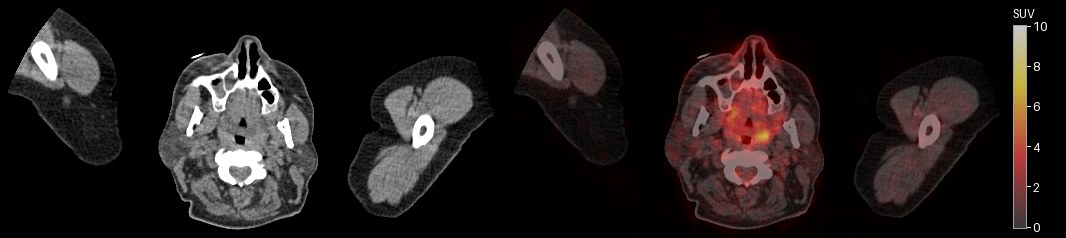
18F-FDG PET/CT, axial slice; left: CT; right: fused PET/CT.
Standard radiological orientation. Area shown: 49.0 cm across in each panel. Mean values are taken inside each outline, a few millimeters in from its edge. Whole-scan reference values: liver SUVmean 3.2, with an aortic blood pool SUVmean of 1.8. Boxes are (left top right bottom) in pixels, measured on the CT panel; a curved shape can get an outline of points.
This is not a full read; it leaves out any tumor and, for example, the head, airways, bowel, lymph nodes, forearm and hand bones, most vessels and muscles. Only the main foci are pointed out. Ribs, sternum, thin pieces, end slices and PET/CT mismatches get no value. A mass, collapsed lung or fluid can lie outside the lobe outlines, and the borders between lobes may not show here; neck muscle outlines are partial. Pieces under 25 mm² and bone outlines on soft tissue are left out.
Level of the upper cervical spine.
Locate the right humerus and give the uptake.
At (32 42 57 81); SUVmean 0.6.
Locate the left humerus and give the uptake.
At (412 115 433 148); SUVmean 0.9.
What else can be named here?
Cervical vertebrae (parts of two levels): (216 151 222 159) and (216 151 265 183); SUVmean 1.0
Focal uptake at the level of the upper neck, left of the midline, in front of the spine, at (248 124 262 141): peak SUV 7.1 in this picture. Focal uptake at the level of the upper neck, near the midline, in front of the spine, at (223 106 231 120): peak SUV 5.6 in this picture.